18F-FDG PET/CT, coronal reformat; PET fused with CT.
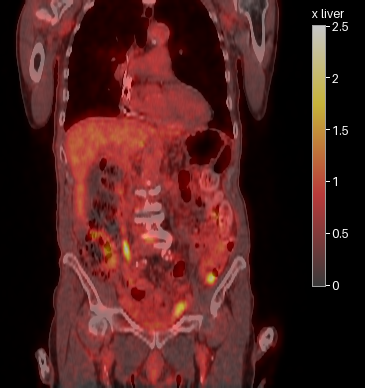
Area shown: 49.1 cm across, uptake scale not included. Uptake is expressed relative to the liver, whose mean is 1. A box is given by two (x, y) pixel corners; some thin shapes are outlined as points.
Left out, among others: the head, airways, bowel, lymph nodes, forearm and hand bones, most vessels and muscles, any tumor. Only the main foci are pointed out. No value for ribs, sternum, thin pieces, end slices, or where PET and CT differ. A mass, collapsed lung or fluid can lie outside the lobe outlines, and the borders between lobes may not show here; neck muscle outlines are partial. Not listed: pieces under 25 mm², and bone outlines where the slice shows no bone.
The plane lies in the middle of the trunk.
[{"structure": "bladder", "location": "(139, 322)-(170, 331)", "uptake": "up to 1.1 x liver"}, {"structure": "gallbladder", "location": "(84, 166)-(96, 209)", "uptake": "about 0.4 x liver"}, {"structure": "liver", "location": "outline (84, 119) (124, 119) (125, 122) (137, 122) (138, 125) (146, 125) (147, 128) (156, 128) (156, 130) (153, 131) (150, 137) (146, 137) (142, 141) (136, 152) (126, 156) (125, 162) (114, 162) (110, 152) (98, 153) (88, 171) (85, 172) (85, 184) (83, 185) (83, 193) (85, 194) (83, 202) (86, 210) (85, 237) (76, 237) (73, 227) (74, 178) (72, 169) (67, 162) (65, 138) (69, 128) (72, 128) (77, 122) (83, 122)", "uptake": "here 1.0 times the whole liver's mean"}, {"structure": "lower lobe of the left lung", "location": "(210, 113)-(232, 137)"}, {"structure": "lower lobe of the right lung", "location": "(64, 100)-(116, 127)", "uptake": "about 0.3 x liver"}, {"structure": "middle lobe of the right lung", "location": "(69, 72)-(119, 112)", "uptake": "about 0.2 x liver"}, {"structure": "upper lobe of the left lung", "location": "(154, 0)-(227, 115)", "uptake": "about 0.2 x liver"}, {"structure": "upper lobe of the right lung", "location": "(69, 0)-(142, 74)", "uptake": "about 0.2 x liver"}, {"structure": "pancreas", "location": "(174, 156)-(181, 165)"}, {"structure": "stomach with its contents", "location": "(181, 128)-(225, 171)", "uptake": "about 0.3 x liver"}, {"structure": "heart muscle", "location": "outline (167, 84) (190, 84) (191, 88) (195, 88) (199, 94) (202, 94) (206, 102) (209, 103) (209, 109) (211, 110) (209, 121) (206, 124) (202, 124) (201, 127) (179, 127) (178, 124) (171, 124) (170, 121) (164, 121) (163, 118) (160, 118) (155, 110) (165, 113) (171, 119) (177, 119) (178, 122) (202, 122) (207, 115) (204, 103) (201, 102) (198, 96) (195, 96) (194, 93) (189, 93) (188, 90) (171, 90) (170, 93) (164, 93)"}, {"structure": "right atrium", "location": "(119, 94)-(150, 118)", "uptake": "about 0.7 x liver"}, {"structure": "left ventricle", "location": "(154, 91)-(206, 121)", "uptake": "about 0.7 x liver"}, {"structure": "right ventricle", "location": "(149, 113)-(170, 124)"}, {"structure": "aorta", "location": "(141, 141)-(162, 184) and (149, 25)-(167, 40) and (144, 88)-(154, 96)", "uptake": "about 0.8 x liver"}, {"structure": "left iliac artery", "location": "(162, 250)-(173, 262)"}, {"structure": "left external iliac artery", "location": "(186, 294)-(191, 299)"}, {"structure": "right iliac artery", "location": "(135, 260)-(146, 268)"}, {"structure": "right external iliac artery", "location": "(119, 297)-(122, 299)"}, {"structure": "left iliac vein", "location": "(143, 244)-(157, 256)"}, {"structure": "left iliac or femoral vein", "location": "(185, 300)-(192, 312)"}, {"structure": "right iliac vein", "location": "(132, 244)-(142, 256)"}, {"structure": "right iliac or femoral vein", "location": "(120, 300)-(126, 306)"}, {"structure": "pulmonary artery", "location": "(131, 50)-(169, 74)", "uptake": "about 0.8 x liver"}, {"structure": "left gluteus medius", "location": "(240, 288)-(246, 303)"}, {"structure": "right gluteus medius", "location": "(58, 282)-(69, 309)"}, {"structure": "left gluteus minimus", "location": "(229, 275)-(242, 306)"}, {"structure": "right gluteus minimus", "location": "(69, 269)-(82, 312)", "uptake": "about 0.4 x liver"}, {"structure": "left iliopsoas muscle", "location": "(193, 278)-(222, 318) and (207, 332)-(222, 346)", "uptake": "about 0.3 x liver"}, {"structure": "right iliopsoas muscle", "location": "(89, 272)-(115, 306) and (81, 335)-(102, 349)", "uptake": "about 0.4 x liver"}, {"structure": "left acetabulum and pubis", "location": "(156, 316)-(202, 346)", "uptake": "about 0.5 x liver"}, {"structure": "left iliac bone", "location": "outline (237, 257) (242, 257) (244, 260) (244, 268) (240, 268) (236, 272) (229, 287) (225, 288) (222, 303) (217, 307) (216, 312) (211, 312) (212, 297) (222, 284) (223, 278) (232, 268)", "uptake": "about 0.3 x liver"}, {"structure": "right iliac bone, acetabulum and pubis", "location": "outline (65, 253) (73, 253) (80, 268) (83, 269) (93, 285) (102, 306) (108, 307) (109, 310) (111, 307) (118, 307) (119, 310) (123, 310) (128, 319) (139, 325) (139, 328) (143, 329) (144, 332) (153, 332) (154, 346) (149, 346) (145, 340) (142, 340) (137, 334) (133, 334) (132, 331) (111, 331) (111, 325) (107, 319) (103, 318) (102, 315) (97, 315) (93, 309) (90, 309) (89, 297) (81, 284) (79, 275) (72, 265) (67, 265) (66, 262) (63, 262)", "uptake": "about 0.5 x liver"}, {"structure": "right femur", "location": "(89, 316)-(107, 334)", "uptake": "about 0.3 x liver"}, {"structure": "left humerus", "location": "(238, 0)-(267, 62)", "uptake": "about 0.1 x liver"}, {"structure": "right humerus", "location": "(30, 44)-(44, 80) and (37, 9)-(51, 21)", "uptake": "about 0.2 x liver"}, {"structure": "left scapula", "location": "(232, 0)-(238, 8)"}, {"structure": "right scapula", "location": "(50, 0)-(72, 24)", "uptake": "about 0.3 x liver"}, {"structure": "vertebrae (parts of three levels)", "location": "(144, 0)-(152, 2) and (144, 207)-(148, 212) and (145, 216)-(152, 218) and (146, 222)-(151, 227)"}, {"structure": "right ribs", "location": "(84, 3)-(92, 12) and (74, 25)-(79, 33) and (66, 47)-(70, 55) and (64, 69)-(68, 77) and (63, 91)-(68, 102) and (59, 113)-(64, 124) and (60, 147)-(66, 162)"}, {"structure": "left ribs", "location": "(209, 13)-(216, 21) and (218, 34)-(222, 40) and (223, 50)-(227, 58) and (225, 72)-(229, 83) and (226, 97)-(231, 109) and (233, 122)-(236, 137)"}]
There is increased uptake outside the named organs at (210, 275)-(212, 281) (up to 2.2 x liver).